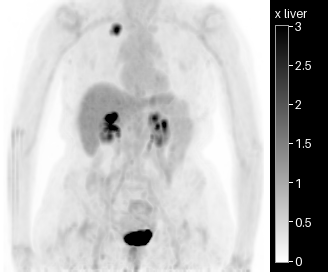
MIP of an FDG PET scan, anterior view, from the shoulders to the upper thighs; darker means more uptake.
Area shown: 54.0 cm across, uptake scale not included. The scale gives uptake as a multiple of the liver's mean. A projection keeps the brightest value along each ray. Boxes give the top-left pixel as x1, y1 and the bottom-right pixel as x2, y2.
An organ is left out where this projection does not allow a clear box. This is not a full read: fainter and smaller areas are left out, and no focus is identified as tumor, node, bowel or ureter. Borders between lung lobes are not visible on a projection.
Heart, x1=117 y1=59 x2=170 y2=100, peak uptake 1.0 times the liver's mean. Liver x1=76 y1=82 x2=155 y2=157: projected value about 1.0 x the liver's mean. Right kidney x1=92 y1=109 x2=121 y2=147: peak over 3 x liver, where the scale ends. Left kidney, x1=144 y1=109 x2=171 y2=150, peak over 3 x liver, where the scale ends. Urinary bladder x1=120 y1=229 x2=153 y2=247: peak over 3 x liver, where the scale ends.
A focus of increased uptake lies in the right lung field, in or next to the right upper lobe, at x1=110 y1=25 x2=120 y2=34; peak over 3 x liver, where the scale ends.